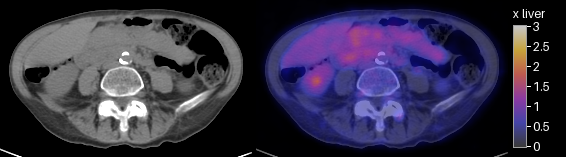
[18F]FDG PET/CT, axial slice; CT on the left, PET fused with CT on the right.
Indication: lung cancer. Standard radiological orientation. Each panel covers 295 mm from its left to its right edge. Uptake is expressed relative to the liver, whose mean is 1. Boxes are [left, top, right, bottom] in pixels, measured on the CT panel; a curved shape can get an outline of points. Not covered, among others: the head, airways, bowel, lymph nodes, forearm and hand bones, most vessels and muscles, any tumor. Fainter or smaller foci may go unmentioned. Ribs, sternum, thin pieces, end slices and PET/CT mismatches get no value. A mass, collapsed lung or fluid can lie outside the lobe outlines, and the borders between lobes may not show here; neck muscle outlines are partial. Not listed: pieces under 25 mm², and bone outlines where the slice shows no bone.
Lower abdomen, at the iliac crests.
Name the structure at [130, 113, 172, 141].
Left deep back muscles, mean uptake 0.3 times the liver's.
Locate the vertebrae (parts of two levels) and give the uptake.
At [101, 67, 142, 96] and [98, 101, 112, 114] and [133, 101, 147, 116] and [103, 104, 142, 131]; mean uptake 0.6 times the liver's.
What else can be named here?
Right deep back muscles: [70, 109, 117, 141]; mean uptake 0.4 times the liver's
Liver: [26, 21, 89, 63]; mean uptake on this slice 1.0 times the whole liver's mean
Right psoas: [79, 66, 97, 94]; mean uptake 0.4 times the liver's
Left psoas: [150, 70, 170, 91]; mean uptake 0.3 times the liver's
Left ilium: [178, 92, 207, 110]
Right kidney: [45, 69, 74, 94]; mean uptake 1.2 times the liver's